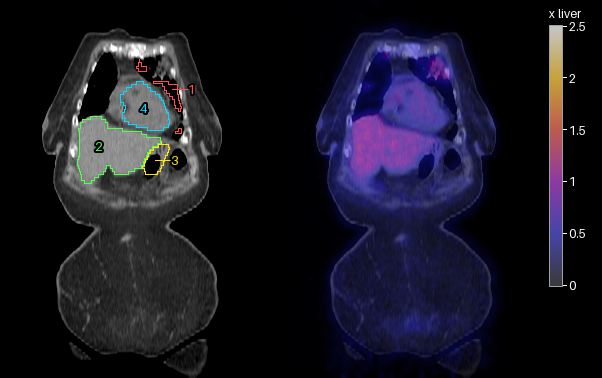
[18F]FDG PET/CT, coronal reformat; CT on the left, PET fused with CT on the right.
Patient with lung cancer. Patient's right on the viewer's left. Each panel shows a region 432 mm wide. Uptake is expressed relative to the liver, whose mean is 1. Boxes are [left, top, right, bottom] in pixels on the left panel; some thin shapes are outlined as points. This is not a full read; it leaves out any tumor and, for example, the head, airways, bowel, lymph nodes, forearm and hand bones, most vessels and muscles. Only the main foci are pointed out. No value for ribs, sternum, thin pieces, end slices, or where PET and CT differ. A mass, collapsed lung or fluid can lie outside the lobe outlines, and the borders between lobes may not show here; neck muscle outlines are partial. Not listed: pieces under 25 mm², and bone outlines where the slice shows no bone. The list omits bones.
The plane lies in the front part of the trunk.
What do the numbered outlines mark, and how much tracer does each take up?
1: left upper lobe
2: liver, here 0.9 times the whole liver's mean
3: stomach, mean uptake 0.4 times the liver's
4: right ventricle, mean uptake 0.6 times the liver's
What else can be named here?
Left lower lobe: [174, 134, 179, 136]